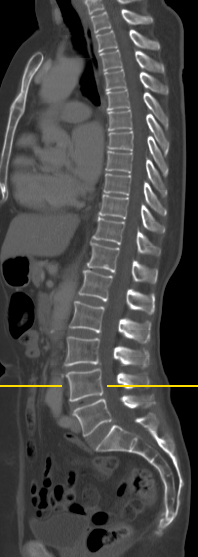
Sagittal CT along the spine; the yellow line, broken over the vertebra, marks the level of the next picture.
Level: L4.
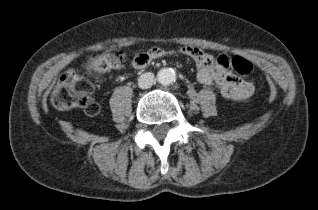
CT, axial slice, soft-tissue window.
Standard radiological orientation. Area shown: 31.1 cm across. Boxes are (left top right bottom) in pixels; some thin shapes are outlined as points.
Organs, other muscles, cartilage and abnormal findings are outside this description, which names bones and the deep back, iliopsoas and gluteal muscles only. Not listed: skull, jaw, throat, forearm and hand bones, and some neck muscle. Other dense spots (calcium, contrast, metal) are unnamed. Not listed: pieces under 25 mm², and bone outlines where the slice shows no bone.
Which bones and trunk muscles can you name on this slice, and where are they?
[{"structure": "L4", "location": "(136 89 182 124) and outline 173,129 179,132 185,142 177,139 170,143 169,153 165,157 167,170 162,173 162,160 153,146 145,144 140,147 140,139 145,132 149,132 158,145 162,146 168,132 and (180 123 201 131)"}, {"structure": "part of L5", "location": "(136 131 142 144) and (180 131 187 141)"}, {"structure": "left paraspinal muscles", "location": "(173 139 230 184)"}, {"structure": "right paraspinal muscles", "location": "(94 143 158 185)"}, {"structure": "left psoas muscle", "location": "(190 89 215 116)"}, {"structure": "right psoas muscle", "location": "(111 86 132 125)"}]